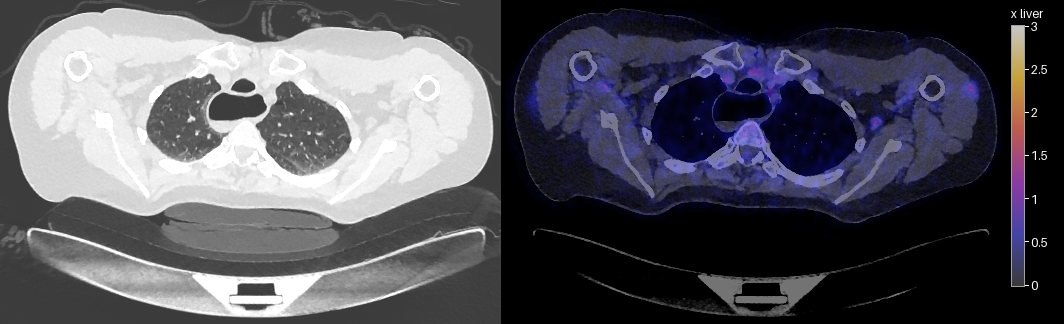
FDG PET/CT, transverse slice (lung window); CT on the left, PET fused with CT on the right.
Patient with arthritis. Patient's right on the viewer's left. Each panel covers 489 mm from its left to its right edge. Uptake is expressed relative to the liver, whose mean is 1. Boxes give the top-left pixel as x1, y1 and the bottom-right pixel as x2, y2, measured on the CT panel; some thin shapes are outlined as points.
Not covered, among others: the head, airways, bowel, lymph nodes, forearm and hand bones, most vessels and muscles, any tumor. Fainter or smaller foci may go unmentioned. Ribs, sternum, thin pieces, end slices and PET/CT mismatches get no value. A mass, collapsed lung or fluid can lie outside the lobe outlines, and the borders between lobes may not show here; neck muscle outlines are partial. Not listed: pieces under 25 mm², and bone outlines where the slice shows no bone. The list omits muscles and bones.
The slice passes through the chest.
[{"structure": "left lower lobe", "location": "x1=269 y1=153 x2=312 y2=175"}, {"structure": "left upper lobe", "location": "x1=256 y1=81 x2=352 y2=174", "uptake": "mean uptake 0.2 times the liver's"}, {"structure": "right upper lobe", "location": "x1=144 y1=73 x2=225 y2=163", "uptake": "mean uptake 0.2 times the liver's"}]